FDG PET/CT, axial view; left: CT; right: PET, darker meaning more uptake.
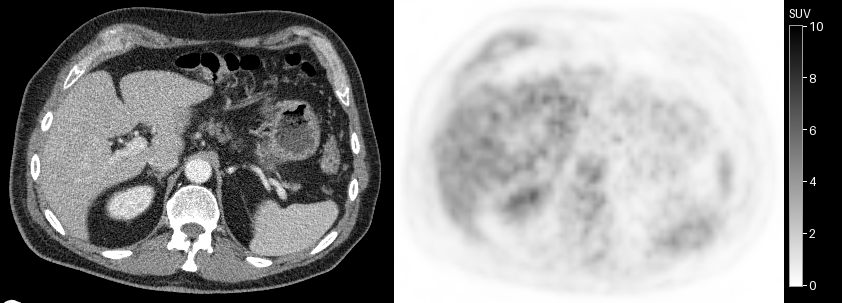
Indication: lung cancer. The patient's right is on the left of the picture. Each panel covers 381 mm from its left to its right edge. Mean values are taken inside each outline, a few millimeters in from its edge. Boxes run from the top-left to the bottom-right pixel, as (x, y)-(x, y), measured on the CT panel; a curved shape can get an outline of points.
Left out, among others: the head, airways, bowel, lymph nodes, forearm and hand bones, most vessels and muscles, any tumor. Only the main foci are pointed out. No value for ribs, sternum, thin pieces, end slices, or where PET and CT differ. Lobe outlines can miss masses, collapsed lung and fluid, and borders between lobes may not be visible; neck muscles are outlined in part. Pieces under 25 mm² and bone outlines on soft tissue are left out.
Abdomen.
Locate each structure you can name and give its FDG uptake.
Right adrenal gland at (147, 170)-(166, 178). The right kidney is at (107, 185)-(153, 220), SUVmean 4.6. Liver, (40, 70)-(212, 238), SUVmean 3.3. The pancreas is at (201, 119)-(247, 149) and (288, 184)-(300, 189). The spleen is at (250, 201)-(338, 255), SUVmean 2.3. The stomach is at (256, 101)-(320, 170), SUVmean 1.6. The aorta is at (185, 158)-(210, 183), SUVmean 3.6. Inferior vena cava, (148, 151)-(178, 169), SUVmean 2.8. The portal and splenic vein is at (122, 136)-(147, 155) and (270, 179)-(286, 198), SUVmean 2.8. Left deep back muscles (199, 245)-(252, 278): SUVmean 1.2. Right deep back muscles (125, 241)-(183, 272): SUVmean 1.1. Vertebrae (parts of two levels) (167, 185)-(218, 252) and (177, 238)-(189, 249) and (194, 239)-(206, 250) and (184, 253)-(195, 270): SUVmean 2.8. Right ribs: (65, 65)-(83, 87) and (42, 113)-(52, 129) and (31, 154)-(38, 178) and (45, 210)-(63, 233) and (102, 251)-(130, 257). Left ribs: (338, 88)-(347, 104) and (351, 133)-(358, 152) and (350, 179)-(357, 198) and (313, 231)-(337, 252) and (248, 258)-(272, 266).
On PET there is increased uptake at (121, 199)-(127, 203) and (136, 192)-(142, 200), in or next to the right kidney (highest among them: peak SUV 6.2 in this picture).